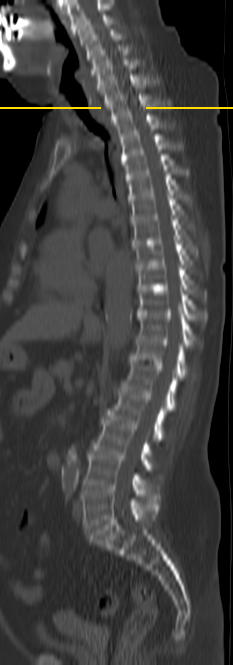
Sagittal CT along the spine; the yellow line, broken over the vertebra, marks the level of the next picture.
The slice is at T1.
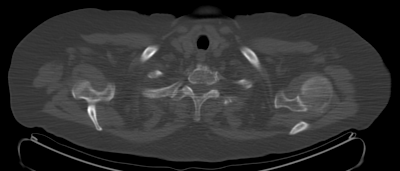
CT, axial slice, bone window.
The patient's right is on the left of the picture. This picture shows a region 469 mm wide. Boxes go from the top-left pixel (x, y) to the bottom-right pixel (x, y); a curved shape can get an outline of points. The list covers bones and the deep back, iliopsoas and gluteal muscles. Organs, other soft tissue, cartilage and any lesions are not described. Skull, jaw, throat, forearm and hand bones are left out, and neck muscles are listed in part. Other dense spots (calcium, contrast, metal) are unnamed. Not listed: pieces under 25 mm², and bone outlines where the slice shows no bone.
[{"structure": "T1 vertebra", "location": "(188, 68) to (216, 84) and outline (211, 90) (217, 91) (218, 96) (209, 97) (203, 101) (199, 108) (199, 119) (196, 121) (194, 119) (194, 102) (187, 93) (192, 92) (200, 96)"}, {"structure": "part of T2", "location": "(172, 86) to (192, 100) and (222, 97) to (227, 103)"}, {"structure": "left clavicle", "location": "(243, 48) to (261, 70)"}, {"structure": "right clavicle", "location": "(140, 47) to (156, 62)"}, {"structure": "left humerus", "location": "(299, 74) to (332, 112)"}, {"structure": "right humerus", "location": "(72, 79) to (83, 87)"}, {"structure": "left scapula", "location": "(274, 91) to (307, 111) and (290, 121) to (310, 133)"}, {"structure": "right scapula", "location": "(72, 80) to (115, 129)"}, {"structure": "left deep back muscles", "location": "(202, 100) to (221, 119)"}, {"structure": "right deep back muscles", "location": "(170, 99) to (192, 117)"}, {"structure": "right ribs", "location": "(148, 69) to (162, 78) and (144, 82) to (180, 97)"}, {"structure": "left rib", "location": "(216, 73) to (221, 78) and (236, 77) to (253, 88)"}]